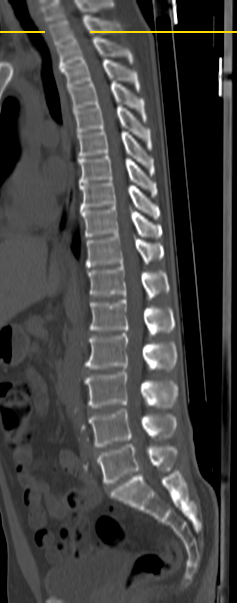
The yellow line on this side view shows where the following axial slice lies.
The line runs through the body of T2.
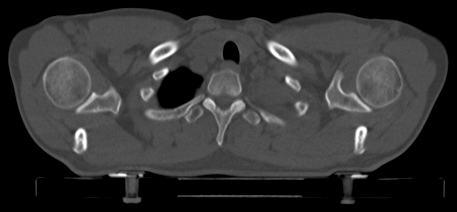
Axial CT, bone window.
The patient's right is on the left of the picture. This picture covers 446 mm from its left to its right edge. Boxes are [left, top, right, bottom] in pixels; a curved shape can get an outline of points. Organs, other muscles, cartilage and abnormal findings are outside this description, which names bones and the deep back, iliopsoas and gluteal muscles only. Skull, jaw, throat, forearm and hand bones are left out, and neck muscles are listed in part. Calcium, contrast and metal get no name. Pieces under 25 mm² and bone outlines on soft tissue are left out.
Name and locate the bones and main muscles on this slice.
[{"structure": "T2 vertebra", "location": "[207, 70, 240, 95] and outline 241,103 245,107 231,116 223,131 222,142 218,144 217,122 214,114 204,105 214,105 225,111 230,105"}, {"structure": "part of T3", "location": "[186, 106, 202, 122] and [243, 111, 259, 124] and [203, 97, 214, 104] and [232, 100, 242, 104]"}, {"structure": "left 1st rib", "location": "[285, 77, 299, 91]"}, {"structure": "left 2nd rib", "location": "[294, 101, 307, 116]"}, {"structure": "left 3rd rib", "location": "[258, 110, 285, 125]"}, {"structure": "right 1st rib", "location": "[152, 67, 167, 80]"}, {"structure": "right 2nd rib", "location": "[140, 87, 153, 100]"}, {"structure": "right 3rd rib", "location": "outline 201,94 204,94 202,100 182,116 170,119 152,119 146,116 146,110 176,109"}, {"structure": "left clavicle", "location": "[265, 40, 297, 70]"}, {"structure": "right clavicle", "location": "[148, 40, 179, 65]"}, {"structure": "left humerus", "location": "[356, 56, 402, 108]"}, {"structure": "right humerus", "location": "[43, 56, 91, 109]"}, {"structure": "left scapula", "location": "[326, 72, 374, 115] and [354, 124, 367, 153]"}, {"structure": "right scapula", "location": "[72, 87, 120, 114] and [73, 127, 87, 153]"}, {"structure": "left deep back muscles", "location": "[228, 118, 259, 148]"}, {"structure": "right deep back muscles", "location": "[185, 115, 216, 145]"}]